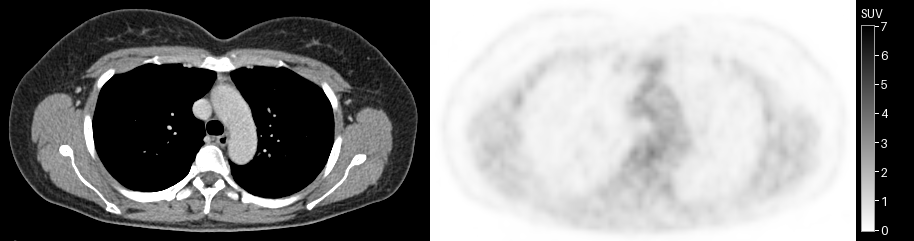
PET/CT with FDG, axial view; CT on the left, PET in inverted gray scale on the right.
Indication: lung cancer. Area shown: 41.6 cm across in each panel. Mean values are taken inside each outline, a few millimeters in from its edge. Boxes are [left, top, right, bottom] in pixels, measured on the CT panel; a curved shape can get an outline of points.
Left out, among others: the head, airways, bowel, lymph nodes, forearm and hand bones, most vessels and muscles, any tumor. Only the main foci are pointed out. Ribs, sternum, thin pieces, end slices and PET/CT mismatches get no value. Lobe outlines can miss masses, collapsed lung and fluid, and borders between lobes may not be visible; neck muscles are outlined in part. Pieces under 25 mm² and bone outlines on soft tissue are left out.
Chest.
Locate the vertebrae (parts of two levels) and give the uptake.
At [196, 145, 226, 172] and [193, 178, 201, 184] and [196, 184, 223, 212] and [176, 190, 188, 198] and [230, 193, 237, 197]; mean SUV 2.5.
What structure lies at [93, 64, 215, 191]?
Upper lobe of the right lung, mean SUV 0.4.
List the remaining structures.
Left paraspinal muscles: [213, 193, 245, 215]; mean SUV 0.9
Sternum: [202, 57, 233, 70]
Upper lobe of the left lung: [230, 67, 332, 191]; mean SUV 0.5
Lower lobe of the left lung: [233, 175, 294, 197]
Right paraspinal muscles: [175, 192, 203, 214]; mean SUV 1.1
Right scapula: outline 61,145 69,146 72,150 73,162 80,175 106,201 113,204 117,208 117,212 107,210 104,200 80,179 70,157 60,153
Left scapula: [308, 154, 365, 208]
Left ribs: [323, 85, 335, 107] and [324, 139, 340, 175] and outline 227,170 228,176 236,186 253,197 266,201 285,201 293,198 294,200 278,206 266,206 257,201 244,201 241,192 225,179 224,173
Right ribs: [144, 56, 158, 63] and [98, 70, 112, 87] and [85, 118, 94, 157] and outline 192,167 195,170 194,176 170,199 136,200 122,192 155,193 166,190 185,178
Aorta: [213, 87, 257, 163]; mean SUV 1.9